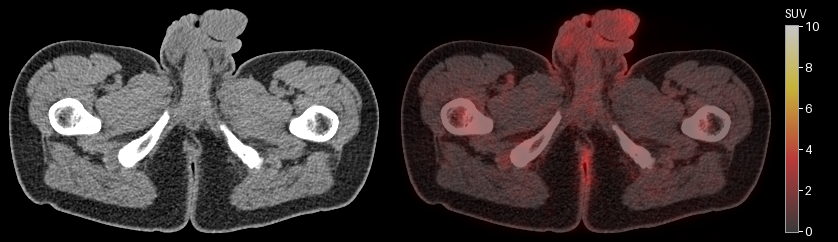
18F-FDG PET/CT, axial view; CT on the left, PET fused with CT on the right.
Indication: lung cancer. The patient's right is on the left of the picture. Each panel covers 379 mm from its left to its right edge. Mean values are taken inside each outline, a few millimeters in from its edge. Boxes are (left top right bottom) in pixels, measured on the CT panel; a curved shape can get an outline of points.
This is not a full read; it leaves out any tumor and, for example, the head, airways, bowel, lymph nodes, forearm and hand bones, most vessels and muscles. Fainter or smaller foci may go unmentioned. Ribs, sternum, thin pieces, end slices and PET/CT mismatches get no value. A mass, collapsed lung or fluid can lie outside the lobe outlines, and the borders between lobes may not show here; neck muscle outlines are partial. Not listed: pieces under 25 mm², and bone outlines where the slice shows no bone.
Pelvis.
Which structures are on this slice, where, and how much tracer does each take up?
Anatomy and uptake:
- Left gluteus maximus: (234 152 331 208); mean SUV 0.7
- Right gluteus maximus: (48 145 153 204); mean SUV 0.6
- Left ischiopubic ramus and ischium: outline 220,125 224,125 243,145 256,152 260,159 257,167 249,167 232,150; mean SUV 1.2
- Right ischiopubic ramus and ischium: outline 165,112 167,122 160,129 153,147 133,165 121,164 118,159 121,149 150,131; mean SUV 1.2
- Left femur: (290 105 338 141); mean SUV 1.0
- Right femur: (49 98 100 134); mean SUV 1.5